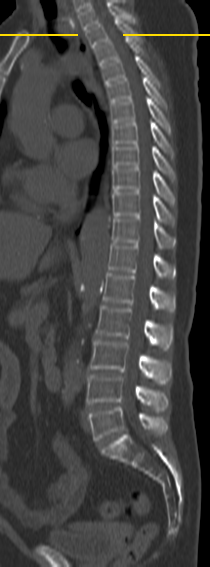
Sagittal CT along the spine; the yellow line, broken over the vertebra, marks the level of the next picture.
The line runs through the body of T2.
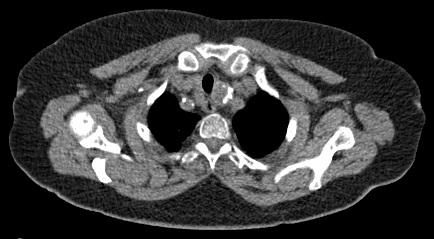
Transverse CT slice, soft-tissue window.
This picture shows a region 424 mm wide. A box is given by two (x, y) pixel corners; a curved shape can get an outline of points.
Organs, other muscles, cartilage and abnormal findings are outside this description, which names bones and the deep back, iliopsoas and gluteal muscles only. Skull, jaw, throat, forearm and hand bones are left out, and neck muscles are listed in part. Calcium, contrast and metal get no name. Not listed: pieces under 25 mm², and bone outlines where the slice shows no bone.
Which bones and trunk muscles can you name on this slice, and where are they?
| Structure | Location |
|---|---|
| T2 | (200, 113)-(229, 137) and (197, 147)-(218, 166) |
| part of T3 | (230, 153)-(241, 166) and (182, 152)-(196, 160) and (220, 144)-(230, 152) and (197, 143)-(207, 149) |
| left rib 1 | (255, 66)-(278, 97) and (242, 47)-(251, 56) |
| left rib 2 | (285, 121)-(295, 140) |
| left rib 3 | (232, 144)-(266, 169) |
| right rib 1 | (148, 68)-(172, 105) |
| right rib 2 | (137, 124)-(150, 140) |
| sternum | (194, 43)-(241, 60) |
| left clavicle | (231, 54)-(248, 72) |
| right clavicle | (178, 51)-(198, 69) |
| right humerus | (70, 112)-(95, 137) |
| left scapula | outline (340, 127) (351, 131) (353, 143) (332, 155) (317, 188) (309, 188) (313, 174) (308, 168) (295, 169) (278, 179) (287, 167) (318, 156) |
| right scapula | outline (96, 124) (104, 137) (116, 144) (119, 153) (125, 157) (112, 155) (107, 159) (105, 171) (109, 182) (100, 180) (92, 166) (97, 150) (78, 141) |
| left paraspinal muscles | (217, 158)-(241, 179) |
| right paraspinal muscles | (182, 157)-(207, 176) |